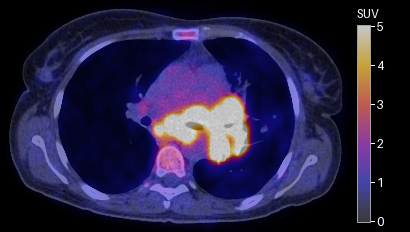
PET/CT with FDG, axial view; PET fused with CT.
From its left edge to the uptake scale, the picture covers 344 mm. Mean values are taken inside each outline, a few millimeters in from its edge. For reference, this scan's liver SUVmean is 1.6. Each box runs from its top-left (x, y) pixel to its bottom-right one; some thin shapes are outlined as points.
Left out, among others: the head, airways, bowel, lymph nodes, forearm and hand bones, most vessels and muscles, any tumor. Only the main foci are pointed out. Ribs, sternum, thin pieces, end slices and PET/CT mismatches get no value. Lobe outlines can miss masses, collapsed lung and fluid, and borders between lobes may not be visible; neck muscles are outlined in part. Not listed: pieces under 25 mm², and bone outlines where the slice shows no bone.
The slice passes through the chest.
| Structure | Location | Uptake |
|---|---|---|
| left lower lobe | (193, 141) to (289, 198) | SUVmean 0.6, well below the liver |
| right lower lobe | (62, 122) to (156, 192) | SUVmean 0.4, well below the liver |
| left upper lobe | (205, 38) to (293, 143) | SUVmean 0.6, well below the liver |
| right upper lobe | (59, 41) to (189, 138) | SUVmean 0.4, well below the liver |
| aorta | (159, 64) to (192, 92) and (182, 133) to (207, 161) | SUVmean 1.5, similar to the liver |
| pulmonary artery | (194, 64) to (223, 106) and (137, 98) to (187, 117) | SUVmean 1.5, similar to the liver |
| left deep back muscles | (173, 195) to (206, 212) | SUVmean 0.8 |
| right deep back muscles | (133, 192) to (163, 209) | SUVmean 0.8 |
| left scapula | (276, 155) to (316, 196) | - |
| right scapula | (32, 135) to (66, 182) | - |
| sternum | (173, 29) to (199, 39) | - |
| vertebrae (parts of two levels) | (156, 147) to (184, 175) and (151, 186) to (187, 198) and (164, 201) to (169, 208) | SUVmean 2.2 |
| right ribs | (80, 41) to (112, 61) and (54, 90) to (63, 115) and (56, 141) to (66, 166) and (80, 184) to (106, 198) | - |
| left ribs | (237, 33) to (252, 40) and (287, 76) to (298, 112) and (279, 152) to (292, 175) and (236, 193) to (263, 209) | - |
Increased uptake in the chest, left of the midline, next to the left lower lobe and the left upper lobe covers (152, 95) to (249, 164) (peak above SUV 5, the top of the scale).